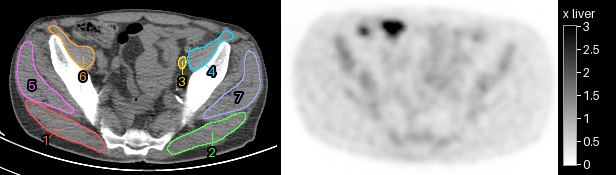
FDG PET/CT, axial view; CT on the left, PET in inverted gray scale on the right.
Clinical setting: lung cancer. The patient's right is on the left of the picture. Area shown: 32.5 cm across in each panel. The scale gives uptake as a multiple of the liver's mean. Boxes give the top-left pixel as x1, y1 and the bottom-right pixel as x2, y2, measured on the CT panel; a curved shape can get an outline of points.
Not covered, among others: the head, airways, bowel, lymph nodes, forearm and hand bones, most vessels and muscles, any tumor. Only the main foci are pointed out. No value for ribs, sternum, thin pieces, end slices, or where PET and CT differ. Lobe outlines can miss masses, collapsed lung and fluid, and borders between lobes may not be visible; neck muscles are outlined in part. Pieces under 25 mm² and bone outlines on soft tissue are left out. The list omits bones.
Pelvic level.
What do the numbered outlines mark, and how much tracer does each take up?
1: right gluteus maximus, mean uptake 0.5 times the liver's
2: left gluteus maximus, mean uptake 0.4 times the liver's
3: left iliac vein
4: left iliopsoas, mean uptake 0.4 times the liver's
5: right gluteus medius, mean uptake 0.5 times the liver's
6: right iliopsoas, mean uptake 0.5 times the liver's
7: left gluteus medius, mean uptake 0.4 times the liver's
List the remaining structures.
Left iliac artery: x1=184 y1=46 x2=189 y2=51
Right iliac artery: x1=97 y1=50 x2=102 y2=57
Right iliac vein: x1=97 y1=56 x2=106 y2=68
Left gluteus minimus: outline 238,47 245,50 240,74 231,86 216,95 215,89 227,75 233,53; mean uptake 0.4 times the liver's
Right gluteus minimus: outline 37,37 44,40 50,63 63,82 66,93 53,86 39,69 35,54; mean uptake 0.5 times the liver's
There is increased uptake outside the named organs at x1=101 y1=21 x2=122 y2=36 and x1=80 y1=28 x2=85 y2=33 (highest among them: peak above 3 times the liver's mean, the top of the scale).